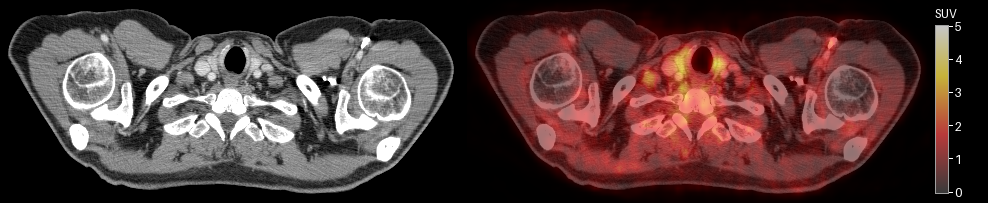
18F-FDG PET/CT, transverse slice; CT on the left, PET fused with CT on the right.
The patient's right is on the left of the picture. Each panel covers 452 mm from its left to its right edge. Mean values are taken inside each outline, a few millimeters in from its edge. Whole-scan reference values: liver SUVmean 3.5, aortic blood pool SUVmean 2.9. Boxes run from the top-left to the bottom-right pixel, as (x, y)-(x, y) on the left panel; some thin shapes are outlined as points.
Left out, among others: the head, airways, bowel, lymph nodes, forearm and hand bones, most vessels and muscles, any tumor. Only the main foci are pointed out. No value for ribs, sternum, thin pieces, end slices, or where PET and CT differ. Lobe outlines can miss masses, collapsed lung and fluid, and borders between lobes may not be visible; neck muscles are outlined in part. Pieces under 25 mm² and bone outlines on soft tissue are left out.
Level of the thoracic inlet.
Outlined structures:
Left thyroid lobe: (249, 56)-(261, 72)
Right thyroid lobe: (208, 55)-(217, 72)
Left deep back muscles: (232, 134)-(262, 161); SUVmean about 1.3
Right deep back muscles: (191, 131)-(221, 159); SUVmean about 1.7
Left clavicle: (297, 75)-(317, 103); SUVmean about 0.7
Right clavicle: (145, 76)-(167, 104); SUVmean about 0.8
Left humerus: (357, 65)-(410, 121); SUVmean about 0.5
Right humerus: (63, 53)-(114, 110); SUVmean about 0.6
Left scapula: (335, 91)-(379, 133) and (377, 137)-(400, 160); SUVmean about 0.8
Right scapula: (89, 84)-(132, 126) and (69, 124)-(88, 149); SUVmean about 1.1
Vertebrae (parts of two levels): (212, 91)-(245, 113) and (206, 114)-(219, 122) and (237, 117)-(262, 141) and (208, 120)-(224, 139) and (189, 120)-(208, 136) and (229, 123)-(245, 139); SUVmean about 2.0
Right ribs: (163, 95)-(189, 107) and (195, 96)-(210, 101) and (165, 115)-(196, 133)
Left ribs: (249, 98)-(296, 114) and (258, 118)-(291, 141)